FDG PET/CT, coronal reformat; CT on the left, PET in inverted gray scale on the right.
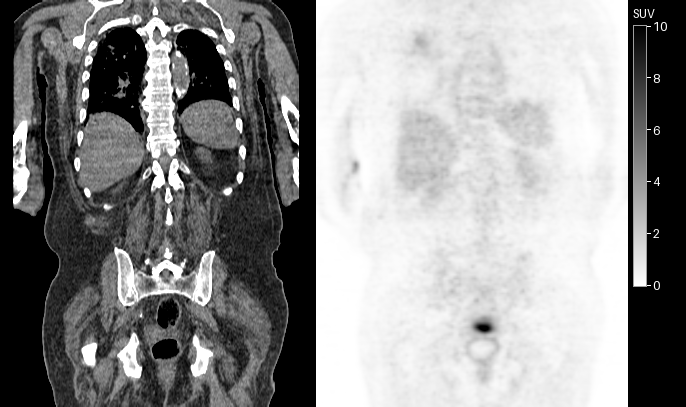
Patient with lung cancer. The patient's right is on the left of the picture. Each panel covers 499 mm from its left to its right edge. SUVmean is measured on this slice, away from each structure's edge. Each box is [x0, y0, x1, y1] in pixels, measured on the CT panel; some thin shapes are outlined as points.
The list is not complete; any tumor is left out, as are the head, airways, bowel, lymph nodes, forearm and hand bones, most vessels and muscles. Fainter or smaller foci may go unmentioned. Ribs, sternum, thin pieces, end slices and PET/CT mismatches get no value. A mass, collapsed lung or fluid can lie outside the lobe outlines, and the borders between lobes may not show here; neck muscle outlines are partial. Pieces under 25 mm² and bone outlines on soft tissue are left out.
The plane lies in the back part of the trunk.
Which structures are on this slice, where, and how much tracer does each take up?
| Structure | Location | Uptake |
|---|---|---|
| left kidney | [195, 148, 212, 160] | - |
| right kidney | [112, 184, 121, 192] | - |
| liver | [80, 113, 142, 190] | SUVmean about 2.2 |
| left lower lobe | [176, 30, 231, 113] | SUVmean about 0.7 |
| right lower lobe | [87, 49, 145, 130] and [122, 88, 124, 93] | SUVmean about 1.0 |
| right middle lobe | [89, 79, 106, 91] | - |
| right upper lobe | [90, 28, 143, 80] | SUVmean about 1.2 away from the focus |
| spleen | [181, 99, 237, 149] | SUVmean about 1.9 |
| aorta | [171, 51, 189, 98] | SUVmean about 1.8 |
| left deep back muscles | [169, 188, 213, 256] and [158, 0, 176, 22] | SUVmean about 0.8 |
| right deep back muscles | [127, 191, 166, 258] and [131, 2, 151, 22] | SUVmean about 0.8 |
| left gluteus maximus | [232, 281, 268, 406] | SUVmean about 0.5 |
| right gluteus maximus | [68, 289, 93, 346] and [89, 392, 93, 400] | SUVmean about 0.4 |
| left gluteus medius | [213, 257, 229, 318] | SUVmean about 0.6 |
| right gluteus medius | [98, 251, 116, 308] | SUVmean about 0.8 |
| left ilium | [195, 249, 213, 305] | SUVmean about 1.3 |
| left hip bone | [190, 334, 212, 376] | SUVmean about 0.7 |
| right ilium | [115, 248, 135, 305] | SUVmean about 1.4 |
| right hip bone | [117, 332, 140, 378] | SUVmean about 0.7 |
| sacrum | [133, 261, 196, 301] | SUVmean about 1.4 |
| right femur | [82, 343, 95, 367] | SUVmean about 0.4 |
| left humerus | [281, 96, 298, 142] and [292, 158, 295, 164] | SUVmean about 0.5 |
| right humerus | [13, 120, 28, 179] | SUVmean about 0.5 |
| left scapula | outline 194,0 206,0 207,4 218,9 222,25 225,28 229,28 233,34 232,42 228,42 225,37 220,21 204,8 199,1 and [182, 0, 186, 1] | SUVmean about 0.7 |
| right scapula | outline 88,0 98,0 99,2 121,0 121,3 104,5 93,13 93,16 90,17 90,22 85,24 82,46 77,48 73,44 73,39 75,36 82,35 85,23 94,10 | SUVmean about 0.7 |
| vertebrae (parts of 14 levels) | [153, 8, 156, 14] and [133, 15, 140, 23] and [145, 17, 165, 27] and [160, 26, 170, 37] and [145, 28, 154, 46] and [159, 39, 166, 44] and [149, 45, 168, 61] and [149, 62, 168, 76] and [148, 75, 171, 89] and [148, 90, 172, 104] and [150, 107, 173, 121] and [148, 122, 175, 140] and [150, 141, 174, 158] and [169, 159, 177, 188] and [152, 161, 163, 187] and [175, 174, 182, 188] and [151, 176, 156, 190] and [165, 188, 171, 202] and [166, 208, 171, 224] and [164, 248, 170, 258] | SUVmean about 1.6 |
| right ribs | outline 118,19 128,19 129,22 118,23 117,25 110,25 109,27 98,33 105,24 109,23 110,21 117,21 and [137, 28, 144, 35] and [88, 41, 95, 52] and [84, 56, 91, 67] and [82, 71, 88, 82] and [82, 88, 88, 100] and [80, 109, 84, 123] and [77, 131, 81, 145] and [74, 158, 79, 170] and [143, 167, 150, 177] and [84, 188, 89, 196] and [103, 204, 109, 209] | - |
| left ribs | [172, 24, 187, 31] and [202, 28, 215, 37] and [168, 41, 170, 50] and [216, 45, 224, 53] and [225, 62, 231, 72] and [229, 79, 234, 89] and [232, 98, 238, 110] and [236, 118, 241, 132] and [176, 141, 178, 145] and [240, 146, 245, 158] and [180, 163, 188, 172] and [237, 173, 242, 183] and [224, 188, 231, 194] | - |
Focal uptake in the right upper lobe, at [100, 39, 106, 44]: peak SUV 3.2 in this picture.
There is increased uptake at [156, 317, 178, 333] (peak over SUV 10, where the scale ends).